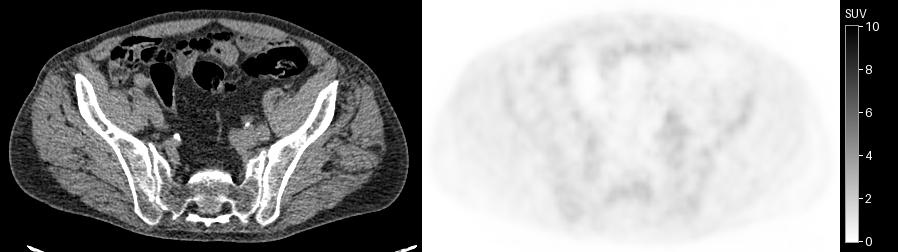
PET/CT with FDG, axial slice; left: CT; right: PET, darker meaning more uptake.
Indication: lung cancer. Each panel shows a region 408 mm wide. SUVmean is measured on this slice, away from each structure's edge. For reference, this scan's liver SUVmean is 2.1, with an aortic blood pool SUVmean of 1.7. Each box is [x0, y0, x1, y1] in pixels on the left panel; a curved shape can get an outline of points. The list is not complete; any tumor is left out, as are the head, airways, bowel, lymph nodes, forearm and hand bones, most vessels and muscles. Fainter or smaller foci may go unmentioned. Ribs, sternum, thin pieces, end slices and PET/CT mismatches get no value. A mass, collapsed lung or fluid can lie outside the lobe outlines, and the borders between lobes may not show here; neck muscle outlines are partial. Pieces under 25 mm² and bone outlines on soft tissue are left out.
Pelvic level.
Structures:
Left iliac artery: [257, 120, 269, 139]
Right iliac artery: [133, 74, 148, 87]
Left iliac vein: [232, 129, 260, 147]; SUVmean 1.7, below the liver
Right iliac vein: [147, 100, 163, 127]; SUVmean 1.4, below the liver
Left deep back muscles: [221, 223, 240, 232]
Right deep back muscles: [174, 219, 199, 232]
Left gluteus maximus: [283, 174, 365, 224]; SUVmean 0.7
Right gluteus maximus: outline 53,168 74,171 102,183 122,197 136,221 124,221 64,189 50,173; SUVmean 0.6
Left gluteus medius: outline 364,93 370,94 379,122 379,139 368,149 370,162 356,169 329,170 296,192 287,193 290,180 312,154 351,130; SUVmean 0.6
Right gluteus medius: outline 49,83 54,88 57,107 65,124 119,165 125,185 115,185 86,167 55,164 44,158 33,136 33,111 41,89; SUVmean 0.7
Left gluteus minimus: outline 346,86 353,86 360,93 350,121 339,135 309,150 311,143 337,115 338,94; SUVmean 0.7
Right gluteus minimus: outline 60,77 68,80 79,112 108,148 93,142 70,124 55,82; SUVmean 0.8
Left iliopsoas: [263, 63, 334, 135]; SUVmean 0.8
Right iliopsoas: [78, 60, 146, 130]; SUVmean 0.9
Left ilium: outline 335,80 336,95 330,122 297,159 283,186 276,218 261,224 257,219 258,203 263,195 263,176 270,146 294,132 311,112 321,89; SUVmean 1.3
Right ilium: outline 75,74 88,80 103,113 142,142 148,151 159,213 154,224 144,221 135,212 129,179 115,149 81,113; SUVmean 1.2
Sacrum: [154, 151, 263, 222] and [187, 213, 231, 225]; SUVmean 1.3